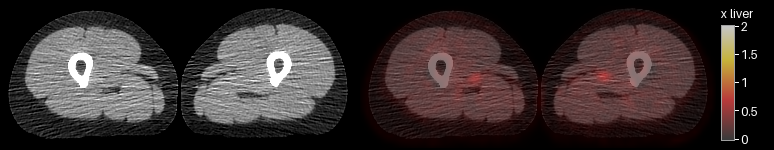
[18F]FDG PET/CT, axial slice; left: CT; right: fused PET/CT.
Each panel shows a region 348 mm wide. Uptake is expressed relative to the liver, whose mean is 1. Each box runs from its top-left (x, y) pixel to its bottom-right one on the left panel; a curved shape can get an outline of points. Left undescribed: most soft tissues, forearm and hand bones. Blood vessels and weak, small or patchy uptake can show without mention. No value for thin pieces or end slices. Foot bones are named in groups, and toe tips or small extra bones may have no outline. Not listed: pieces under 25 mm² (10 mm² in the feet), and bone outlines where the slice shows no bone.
Thigh level.
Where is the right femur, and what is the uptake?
At (68, 52) to (92, 88); mean uptake 0.1 times the liver's.
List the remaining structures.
Left femur: (266, 50) to (291, 86); mean uptake 0.2 times the liver's